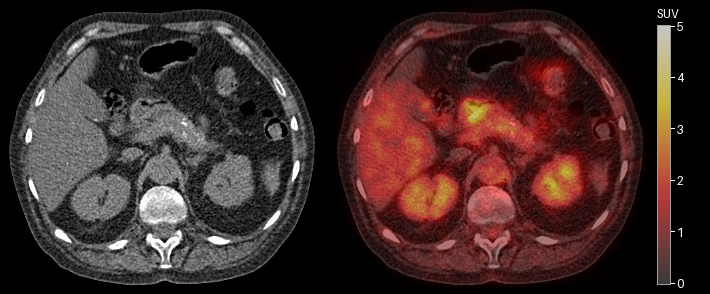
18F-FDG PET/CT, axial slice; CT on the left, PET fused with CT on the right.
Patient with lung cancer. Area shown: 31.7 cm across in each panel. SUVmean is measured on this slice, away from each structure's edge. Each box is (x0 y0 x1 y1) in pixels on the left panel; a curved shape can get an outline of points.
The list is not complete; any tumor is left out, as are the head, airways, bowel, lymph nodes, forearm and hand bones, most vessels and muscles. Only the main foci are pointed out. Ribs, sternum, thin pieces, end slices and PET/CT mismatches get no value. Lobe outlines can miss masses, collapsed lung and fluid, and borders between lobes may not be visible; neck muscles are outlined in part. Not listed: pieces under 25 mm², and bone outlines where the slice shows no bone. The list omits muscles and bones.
The slice passes through the abdomen.
Anatomy and uptake:
- Left adrenal gland: (187 154 203 166)
- Right adrenal gland: (118 157 126 161)
- Gallbladder: (85 91 106 121); SUVmean 1.6
- Left kidney: (204 154 254 206); SUVmean 2.4
- Right kidney: (71 174 129 220); SUVmean 2.4
- Liver: (31 47 109 209); SUVmean 1.7
- Pancreas: (139 107 217 149); SUVmean 2.1
- Spleen: (264 164 278 193)
- Stomach: (138 39 198 78); SUVmean 0.1
- Aorta: (148 156 178 183); SUVmean 1.8
- Inferior vena cava: (122 147 141 159)
- Portal and splenic vein: (135 125 166 139); SUVmean 1.9